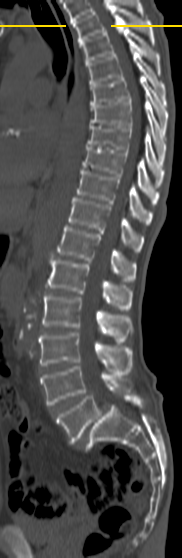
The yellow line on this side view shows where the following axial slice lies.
Level: T3.
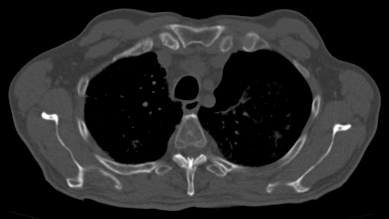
CT, axial slice, bone window.
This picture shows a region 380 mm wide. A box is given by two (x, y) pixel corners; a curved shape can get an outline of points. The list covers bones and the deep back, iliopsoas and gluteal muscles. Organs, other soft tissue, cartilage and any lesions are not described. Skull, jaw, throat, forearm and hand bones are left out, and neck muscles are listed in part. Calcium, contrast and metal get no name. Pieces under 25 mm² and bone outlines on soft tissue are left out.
T3 vertebra at (175, 114)-(205, 147) and (172, 157)-(196, 195). Part of T4 at (174, 154)-(205, 164) and (206, 165)-(225, 175) and (155, 165)-(170, 173). The sternum is at (168, 24)-(227, 47). The left clavicle is at (219, 36)-(232, 51). Right clavicle: (160, 34)-(179, 49). Left scapula at outline (337, 123) (349, 124) (350, 128) (335, 134) (328, 153) (302, 178) (301, 184) (306, 188) (304, 191) (297, 192) (286, 185) (282, 186) (282, 183) (271, 192) (267, 191) (268, 184) (276, 181) (281, 174) (290, 178) (288, 181) (291, 182) (314, 165) (330, 145) (333, 126). Right scapula at outline (43, 112) (57, 115) (58, 135) (80, 165) (103, 168) (117, 179) (120, 188) (115, 188) (108, 176) (90, 171) (85, 174) (82, 186) (70, 186) (67, 179) (77, 175) (77, 166) (58, 140) (55, 124) (42, 118). Left deep back muscles: (195, 170)-(222, 190). Right deep back muscles at (157, 168)-(185, 189). Right ribs: (112, 39)-(151, 61) and (78, 77)-(88, 95) and (78, 119)-(87, 141) and (97, 156)-(153, 173). The left ribs are at (243, 33)-(270, 50) and (294, 62)-(308, 78) and (312, 96)-(319, 118) and (281, 135)-(305, 165) and (212, 158)-(243, 170).